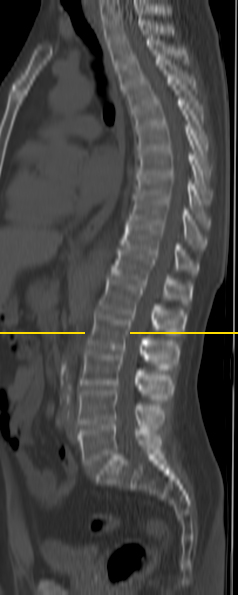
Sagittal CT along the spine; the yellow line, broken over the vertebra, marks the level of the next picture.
The line runs through the body of L2.
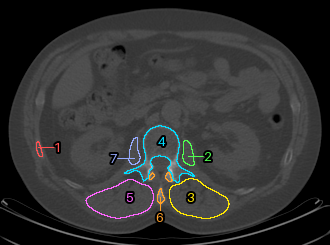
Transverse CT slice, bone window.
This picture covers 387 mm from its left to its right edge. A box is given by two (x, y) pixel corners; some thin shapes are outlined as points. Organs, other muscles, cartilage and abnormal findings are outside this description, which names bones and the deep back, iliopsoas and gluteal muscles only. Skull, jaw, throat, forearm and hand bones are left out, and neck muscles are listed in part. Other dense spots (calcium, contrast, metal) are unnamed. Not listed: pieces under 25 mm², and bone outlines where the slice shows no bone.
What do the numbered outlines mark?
1: right 11th rib
2: left psoas
3: left deep back muscles
4: L2 vertebra
5: right deep back muscles
6: L1 vertebra
7: right psoas
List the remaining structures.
Left 10th rib: (292, 104)-(299, 111)
Left 11th rib: (284, 150)-(292, 164)
Left 12th rib: (235, 188)-(253, 194)
Right 12th rib: (65, 179)-(80, 188)